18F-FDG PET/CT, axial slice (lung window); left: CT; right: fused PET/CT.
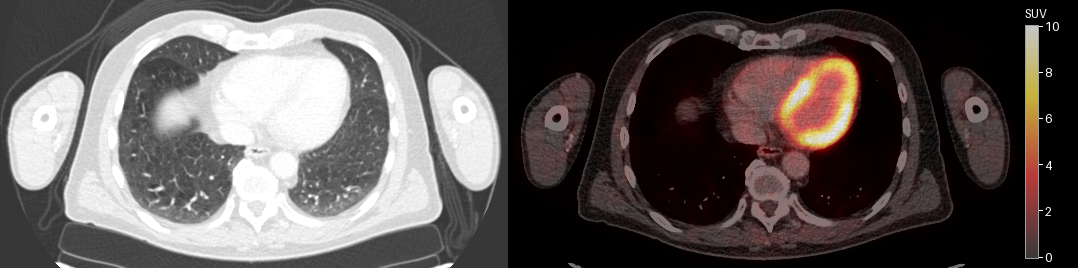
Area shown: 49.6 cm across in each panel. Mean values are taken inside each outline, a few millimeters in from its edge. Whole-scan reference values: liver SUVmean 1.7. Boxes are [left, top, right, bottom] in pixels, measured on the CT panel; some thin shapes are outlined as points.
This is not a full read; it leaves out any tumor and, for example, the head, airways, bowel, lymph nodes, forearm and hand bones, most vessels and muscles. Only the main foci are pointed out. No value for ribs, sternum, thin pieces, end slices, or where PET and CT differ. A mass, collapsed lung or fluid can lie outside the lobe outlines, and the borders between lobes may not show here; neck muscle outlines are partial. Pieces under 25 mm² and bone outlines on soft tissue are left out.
Chest.
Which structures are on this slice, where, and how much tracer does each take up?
[{"structure": "left lower lobe", "location": "[288, 96, 389, 217]", "uptake": "SUVmean about 0.3, well below the liver"}, {"structure": "right lower lobe", "location": "[119, 58, 244, 224]", "uptake": "SUVmean about 0.3, well below the liver"}, {"structure": "right middle lobe", "location": "[140, 36, 236, 75]", "uptake": "SUVmean about 0.2, well below the liver"}, {"structure": "left upper lobe", "location": "[317, 38, 386, 101]", "uptake": "SUVmean about 0.2, well below the liver"}, {"structure": "myocardium", "location": "outline 325,56 343,62 349,75 343,115 329,138 313,146 297,146 285,135 310,135 327,123 342,87 339,68 332,63 314,66 295,97 279,113 278,127 271,123 270,108 300,68 314,58", "uptake": "SUVmean about 9.2, well above the liver"}, {"structure": "right atrium", "location": "[213, 81, 264, 138]", "uptake": "SUVmean about 1.1, below the liver"}, {"structure": "left ventricle", "location": "[277, 64, 341, 135]", "uptake": "SUVmean about 3.7, well above the liver"}, {"structure": "right ventricle", "location": "[231, 55, 313, 109]", "uptake": "SUVmean about 1.5, similar to the liver"}, {"structure": "aorta", "location": "[270, 151, 296, 178]", "uptake": "SUVmean about 1.2, below the liver"}, {"structure": "inferior vena cava", "location": "[220, 124, 253, 144]"}, {"structure": "left deep back muscles", "location": "[262, 222, 315, 244]", "uptake": "SUVmean about 0.7"}, {"structure": "right deep back muscles", "location": "[205, 222, 252, 246]", "uptake": "SUVmean about 0.6"}, {"structure": "left humerus", "location": "[453, 97, 475, 122]", "uptake": "SUVmean about 0.4"}, {"structure": "right humerus", "location": "[33, 105, 55, 130]", "uptake": "SUVmean about 0.5"}, {"structure": "sternum", "location": "[236, 39, 265, 49]"}, {"structure": "vertebrae (parts of two levels)", "location": "[234, 166, 242, 175] and [259, 168, 276, 191] and [247, 196, 264, 198] and [263, 199, 276, 214] and [239, 204, 250, 212] and [240, 213, 270, 231]"}, {"structure": "right ribs", "location": "[134, 39, 156, 63] and [116, 95, 122, 115] and [110, 128, 116, 147] and [113, 167, 122, 187] and [208, 199, 233, 227] and [139, 213, 169, 231]"}, {"structure": "left ribs", "location": "[360, 42, 381, 61] and [387, 84, 393, 103] and [391, 119, 396, 135] and [385, 151, 393, 172] and [351, 193, 376, 220] and outline 281,194 292,210 306,218 318,221 320,224 305,224 289,218 278,204"}]